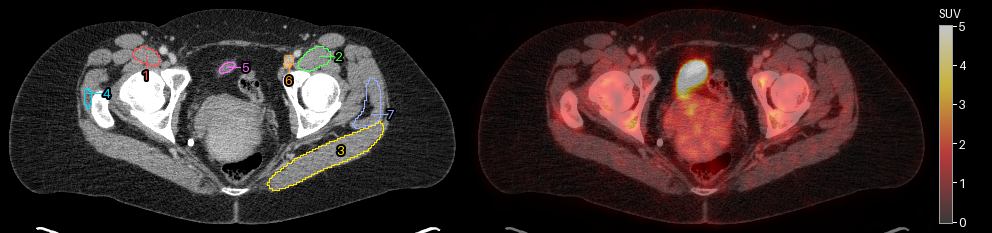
[18F]FDG PET/CT, transverse slice; CT on the left, PET fused with CT on the right.
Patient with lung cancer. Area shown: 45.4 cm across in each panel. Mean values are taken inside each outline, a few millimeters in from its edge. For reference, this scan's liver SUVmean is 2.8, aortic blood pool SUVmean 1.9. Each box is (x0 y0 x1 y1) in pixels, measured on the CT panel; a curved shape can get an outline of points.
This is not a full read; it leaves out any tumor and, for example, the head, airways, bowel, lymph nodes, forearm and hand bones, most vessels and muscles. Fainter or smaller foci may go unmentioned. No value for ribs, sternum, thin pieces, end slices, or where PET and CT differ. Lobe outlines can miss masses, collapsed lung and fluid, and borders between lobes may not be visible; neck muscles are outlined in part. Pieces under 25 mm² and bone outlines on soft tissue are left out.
The slice passes through the pelvis.
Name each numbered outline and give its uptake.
1: right iliopsoas, SUVmean 0.8
2: left iliopsoas, SUVmean 0.8
3: left gluteus maximus, SUVmean 0.7
4: right gluteus medius
5: urinary bladder
6: left external iliac or femoral vein
7: left gluteus medius, SUVmean 0.9
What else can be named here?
Left external iliac or femoral artery: (294 49 300 56)
Right femoral artery: (160 46 166 54)
Right femoral vein: (167 52 176 62)
Right gluteus maximus: outline 86,125 139,141 176,157 205,178 206,190 191,190 142,165 98,150 84,134; SUVmean 0.7
Left gluteus minimus: (340 69 360 120); SUVmean 0.8
Left hip bone around the acetabulum: (283 71 339 137); SUVmean 2.0
Right hip bone around the acetabulum: outline 166,69 188,72 188,80 171,112 173,140 147,127 134,114 134,111 156,109 163,98 169,96 171,89 160,79 161,71; SUVmean 1.7
Coccyx or lowest sacrum: (224 188 248 194)
Left femur: (302 73 340 111); SUVmean 1.6
Right femur: (119 71 164 113) and (91 91 112 126); SUVmean 1.7
On PET there is increased uptake at (208 61 237 93), in or next to the urinary bladder (peak above SUV 5, the top of the scale).